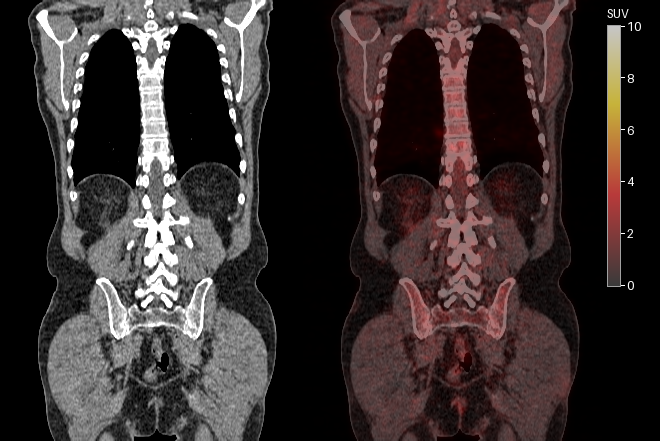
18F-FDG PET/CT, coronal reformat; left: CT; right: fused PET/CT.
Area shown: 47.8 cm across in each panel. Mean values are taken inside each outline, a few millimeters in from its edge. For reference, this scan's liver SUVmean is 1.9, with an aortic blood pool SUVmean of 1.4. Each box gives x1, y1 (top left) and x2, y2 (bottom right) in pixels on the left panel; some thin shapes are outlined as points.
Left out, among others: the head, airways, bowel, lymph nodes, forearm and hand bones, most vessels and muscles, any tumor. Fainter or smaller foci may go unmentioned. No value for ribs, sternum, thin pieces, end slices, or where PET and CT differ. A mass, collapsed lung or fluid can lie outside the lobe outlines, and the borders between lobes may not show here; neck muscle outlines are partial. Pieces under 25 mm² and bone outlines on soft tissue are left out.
The plane lies in the back part of the trunk.
Anatomy and uptake:
- Left lower lobe: x1=164 y1=43 x2=238 y2=177; SUVmean about 0.4, well below the liver
- Right lower lobe: x1=72 y1=56 x2=138 y2=187; SUVmean about 0.4, well below the liver
- Left upper lobe: x1=171 y1=24 x2=217 y2=59; SUVmean about 0.3, well below the liver
- Right upper lobe: x1=85 y1=30 x2=131 y2=74; SUVmean about 0.4, well below the liver
- Left deep back muscles: x1=173 y1=244 x2=201 y2=280 and x1=153 y1=0 x2=172 y2=25; SUVmean about 1.0
- Right deep back muscles: x1=120 y1=248 x2=148 y2=290 and x1=124 y1=0 x2=144 y2=27; SUVmean about 1.0
- Left gluteus maximus: x1=195 y1=308 x2=264 y2=440; SUVmean about 0.6
- Right gluteus maximus: x1=49 y1=312 x2=121 y2=440; SUVmean about 0.7
- Left gluteus medius: x1=204 y1=287 x2=219 y2=326; SUVmean about 0.7
- Right gluteus medius: x1=90 y1=285 x2=107 y2=324; SUVmean about 0.7
- Left ilium: x1=185 y1=278 x2=210 y2=339; SUVmean about 1.6
- Right ilium: x1=96 y1=278 x2=126 y2=339; SUVmean about 1.6
- Sacrum: x1=126 y1=304 x2=186 y2=333 and x1=160 y1=295 x2=170 y2=307 and x1=141 y1=295 x2=153 y2=307; SUVmean about 1.3
- Left scapula: outline 250,0 264,1 255,11 252,20 242,30 242,85 241,95 237,100 236,96 240,89 242,76 240,36 237,28 228,25 225,19 228,19 231,23 241,23 251,7; SUVmean about 0.8
- Right scapula: outline 41,9 45,9 48,25 59,41 68,39 75,28 76,30 72,38 72,44 63,44 61,47 61,83 62,95 68,103 66,110 62,102 60,89 60,49 37,20 37,15; SUVmean about 0.7
- Vertebrae (parts of 18 levels): x1=145 y1=0 x2=151 y2=7 and x1=147 y1=9 x2=152 y2=18 and x1=168 y1=13 x2=172 y2=18 and x1=145 y1=21 x2=156 y2=31 and x1=131 y1=26 x2=169 y2=42 and x1=157 y1=41 x2=161 y2=52 and x1=140 y1=43 x2=146 y2=52 and x1=140 y1=58 x2=149 y2=72 and x1=152 y1=58 x2=160 y2=72 and x1=139 y1=75 x2=160 y2=89 and x1=140 y1=90 x2=163 y2=106 and x1=141 y1=107 x2=163 y2=121 and x1=142 y1=122 x2=167 y2=136 and x1=143 y1=139 x2=168 y2=155 and x1=143 y1=156 x2=152 y2=172 and x1=159 y1=156 x2=168 y2=170 and x1=164 y1=175 x2=169 y2=185 and x1=143 y1=176 x2=147 y2=187 and x1=162 y1=193 x2=175 y2=207 and x1=142 y1=195 x2=150 y2=207 and x1=132 y1=210 x2=175 y2=245 and x1=179 y1=218 x2=188 y2=224 and x1=169 y1=233 x2=172 y2=243 and x1=145 y1=235 x2=148 y2=245 and x1=186 y1=238 x2=191 y2=247 and x1=128 y1=242 x2=131 y2=249 and x1=147 y1=242 x2=172 y2=265 and x1=173 y1=253 x2=177 y2=262 and x1=143 y1=257 x2=146 y2=264 and outline 159,263 163,265 167,272 174,274 174,284 171,284 163,273 159,273 155,279 150,279 150,276 156,271 and outline 157,278 159,278 164,289 166,289 167,291 170,291 173,295 175,295 175,299 173,299 173,295 168,294 166,290 160,290 158,294 154,290 151,290 151,287 156,282 and x1=139 y1=289 x2=142 y2=296; SUVmean about 1.8
- Right ribs: x1=121 y1=28 x2=130 y2=37 and x1=88 y1=34 x2=98 y2=44 and x1=132 y1=43 x2=138 y2=48 and x1=80 y1=53 x2=88 y2=63 and x1=136 y1=56 x2=140 y2=65 and x1=76 y1=68 x2=83 y2=76 and x1=137 y1=69 x2=139 y2=78 and x1=74 y1=84 x2=81 y2=93 and x1=73 y1=99 x2=79 y2=112 and x1=71 y1=118 x2=76 y2=130 and x1=68 y1=139 x2=73 y2=151 and x1=139 y1=158 x2=140 y2=162 and x1=68 y1=167 x2=72 y2=177 and x1=136 y1=176 x2=141 y2=185 and x1=70 y1=191 x2=76 y2=200
- Left ribs: x1=183 y1=13 x2=194 y2=18 and x1=170 y1=26 x2=177 y2=33 and x1=206 y1=28 x2=215 y2=37 and x1=164 y1=41 x2=169 y2=48 and x1=217 y1=45 x2=224 y2=52 and x1=161 y1=56 x2=164 y2=65 and x1=218 y1=58 x2=226 y2=67 and x1=160 y1=69 x2=163 y2=76 and x1=222 y1=73 x2=229 y2=83 and x1=225 y1=90 x2=231 y2=100 and x1=229 y1=109 x2=234 y2=121 and x1=235 y1=133 x2=240 y2=147 and x1=170 y1=156 x2=172 y2=162 and x1=239 y1=161 x2=244 y2=172 and x1=170 y1=175 x2=174 y2=183 and x1=237 y1=193 x2=243 y2=204